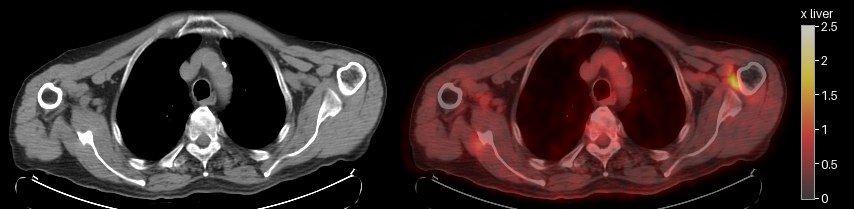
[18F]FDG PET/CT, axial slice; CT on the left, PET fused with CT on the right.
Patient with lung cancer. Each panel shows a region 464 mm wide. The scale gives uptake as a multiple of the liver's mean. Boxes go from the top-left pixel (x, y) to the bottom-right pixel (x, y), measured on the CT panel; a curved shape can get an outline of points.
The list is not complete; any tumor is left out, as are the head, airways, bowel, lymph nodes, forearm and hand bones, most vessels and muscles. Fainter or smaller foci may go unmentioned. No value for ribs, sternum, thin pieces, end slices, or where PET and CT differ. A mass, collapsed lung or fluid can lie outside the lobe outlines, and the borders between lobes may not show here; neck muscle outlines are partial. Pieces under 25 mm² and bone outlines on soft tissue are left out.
The slice passes through the chest.
[{"structure": "left upper lobe", "location": "(219, 40) to (284, 147)", "uptake": "mean uptake 0.2 times the liver's"}, {"structure": "right upper lobe", "location": "(118, 34) to (200, 158)", "uptake": "mean uptake 0.2 times the liver's"}, {"structure": "aorta", "location": "(205, 56) to (228, 96)"}, {"structure": "left deep back muscles", "location": "(209, 153) to (234, 172)", "uptake": "mean uptake 0.3 times the liver's"}, {"structure": "right deep back muscles", "location": "(174, 157) to (200, 175)", "uptake": "mean uptake 0.3 times the liver's"}, {"structure": "left humerus", "location": "(337, 62) to (365, 95)", "uptake": "mean uptake 0.2 times the liver's"}, {"structure": "right humerus", "location": "(38, 83) to (61, 108)", "uptake": "mean uptake 0.2 times the liver's"}, {"structure": "left scapula", "location": "outline (329, 91) (340, 100) (339, 110) (319, 124) (314, 138) (305, 148) (294, 155) (281, 158) (269, 174) (265, 175) (279, 158) (299, 150) (312, 137) (320, 107)", "uptake": "mean uptake 0.5 times the liver's"}, {"structure": "right scapula", "location": "outline (87, 131) (91, 133) (98, 155) (107, 165) (128, 178) (142, 180) (144, 183) (139, 184) (126, 180) (106, 166) (92, 147) (81, 141) (78, 133)"}, {"structure": "sternum", "location": "(179, 16) to (226, 34)"}, {"structure": "vertebrae (parts of three levels)", "location": "(192, 107) to (214, 119) and (187, 120) to (220, 165) and (174, 157) to (183, 165)", "uptake": "mean uptake 0.8 times the liver's"}, {"structure": "right ribs", "location": "outline (144, 45) (121, 88) (120, 86) (131, 57) (137, 49) and (114, 125) to (120, 143) and (164, 146) to (181, 166) and (131, 159) to (145, 169)"}, {"structure": "left ribs", "location": "outline (272, 60) (276, 64) (290, 96) (290, 106) (286, 103) (279, 86) and (279, 125) to (288, 141) and (252, 150) to (267, 160)"}]
A focus of increased uptake lies in the left arm or shoulder, at (329, 74) to (338, 88); peak uptake 1.9 times the liver's mean.